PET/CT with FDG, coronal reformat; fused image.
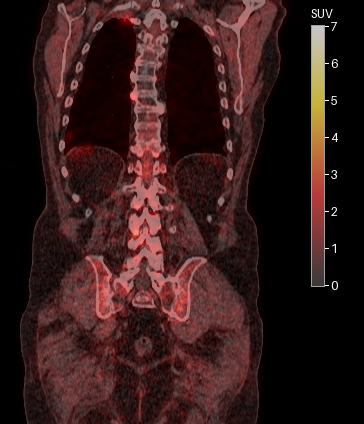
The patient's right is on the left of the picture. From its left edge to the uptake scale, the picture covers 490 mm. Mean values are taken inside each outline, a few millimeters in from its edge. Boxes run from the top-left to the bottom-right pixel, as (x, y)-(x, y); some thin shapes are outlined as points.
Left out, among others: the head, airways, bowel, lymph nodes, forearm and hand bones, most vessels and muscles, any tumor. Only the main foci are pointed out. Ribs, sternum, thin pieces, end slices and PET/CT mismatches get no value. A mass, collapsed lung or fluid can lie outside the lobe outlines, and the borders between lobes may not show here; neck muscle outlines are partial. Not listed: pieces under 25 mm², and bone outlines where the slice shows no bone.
The plane lies in the back part of the trunk.
[{"structure": "lower lobe of the left lung", "location": "(165, 43)-(223, 162)", "uptake": "mean SUV 0.4"}, {"structure": "lower lobe of the right lung", "location": "(65, 43)-(133, 158)", "uptake": "mean SUV 0.4"}, {"structure": "upper lobe of the left lung", "location": "(172, 19)-(209, 53)", "uptake": "mean SUV 0.3"}, {"structure": "upper lobe of the right lung", "location": "(87, 19)-(134, 57)", "uptake": "mean SUV 0.4"}, {"structure": "left paraspinal muscles", "location": "(164, 210)-(179, 224) and (161, 233)-(178, 245) and (161, 0)-(177, 14) and (167, 250)-(170, 252)", "uptake": "mean SUV 0.7"}, {"structure": "right paraspinal muscles", "location": "(109, 208)-(129, 258) and (133, 0)-(151, 12)"}, {"structure": "left gluteus maximus", "location": "(175, 332)-(247, 415)", "uptake": "mean SUV 0.8"}, {"structure": "right gluteus maximus", "location": "(40, 325)-(111, 419) and (41, 306)-(53, 324)", "uptake": "mean SUV 0.8"}, {"structure": "left gluteus medius", "location": "(191, 265)-(240, 331)", "uptake": "mean SUV 0.9"}, {"structure": "right gluteus medius", "location": "(60, 261)-(94, 316)", "uptake": "mean SUV 0.9"}, {"structure": "left iliac bone", "location": "(171, 257)-(205, 320)", "uptake": "mean SUV 1.8"}, {"structure": "right iliac bone", "location": "(86, 255)-(111, 318)", "uptake": "mean SUV 1.8"}, {"structure": "sacrum", "location": "(152, 276)-(176, 316) and (111, 276)-(132, 312) and (133, 293)-(155, 307)", "uptake": "mean SUV 1.4"}, {"structure": "left scapula", "location": "outline (242, 0) (263, 0) (263, 3) (260, 7) (252, 9) (238, 32) (238, 59) (241, 75) (241, 112) (238, 113) (234, 108) (235, 99) (241, 91) (237, 59) (238, 39) (232, 29) (225, 27) (217, 19) (223, 23) (236, 23) (245, 8)", "uptake": "mean SUV 1.0"}, {"structure": "right scapula", "location": "outline (59, 4) (63, 4) (68, 17) (71, 19) (77, 18) (70, 23) (70, 33) (64, 51) (64, 68) (61, 79) (63, 91) (57, 97) (65, 39) (69, 31) (66, 17) (57, 8) and (81, 8)-(85, 14)"}, {"structure": "vertebrae (parts of 17 levels)", "location": "(152, 0)-(158, 7) and (133, 2)-(138, 8) and (173, 4)-(177, 8) and (145, 9)-(164, 20) and (142, 19)-(151, 27) and (161, 21)-(167, 29) and (142, 34)-(161, 50) and (137, 49)-(158, 65) and (133, 62)-(155, 78) and (133, 77)-(156, 93) and (132, 94)-(160, 108) and (134, 109)-(161, 125) and (134, 126)-(160, 142) and (134, 143)-(160, 155) and (134, 159)-(141, 173) and (152, 161)-(158, 173) and outline (137, 176) (140, 188) (142, 186) (145, 189) (149, 188) (153, 185) (154, 178) (157, 178) (158, 183) (166, 189) (165, 192) (157, 190) (154, 193) (154, 209) (146, 196) (136, 209) (137, 191) (122, 190) (123, 186) (133, 184) and (130, 195)-(135, 207) and (156, 197)-(160, 209) and (166, 204)-(172, 209) and (133, 208)-(154, 234) and (153, 214)-(160, 234) and (128, 216)-(135, 234) and (170, 225)-(174, 232) and outline (145, 227) (146, 234) (150, 238) (156, 238) (157, 236) (155, 249) (150, 249) (149, 244) (144, 239) (141, 240) (141, 243) (137, 243) (133, 249) (131, 238) (136, 240) (142, 234) and (156, 236)-(160, 250) and (128, 240)-(132, 247) and (128, 248)-(160, 269) and (157, 255)-(162, 269) and (124, 259)-(127, 267) and (124, 268)-(138, 279) and (147, 268)-(158, 280)", "uptake": "mean SUV 1.1"}, {"structure": "right ribs", "location": "(114, 4)-(130, 10) and (130, 19)-(139, 23) and (93, 23)-(102, 31) and (139, 30)-(143, 38) and (82, 43)-(88, 53) and (137, 45)-(139, 50) and (76, 62)-(81, 72) and (71, 81)-(77, 89) and (65, 96)-(71, 106) and (63, 116)-(67, 125) and (59, 141)-(64, 149) and (128, 163)-(132, 172) and (62, 165)-(66, 175) and (72, 193)-(78, 200) and (86, 208)-(91, 215)"}, {"structure": "left ribs", "location": "(170, 21)-(176, 27) and (203, 26)-(212, 35) and (164, 36)-(166, 42) and (213, 45)-(219, 55) and (218, 64)-(223, 74) and (219, 83)-(224, 91) and (220, 98)-(226, 108) and (222, 118)-(228, 128) and (226, 141)-(231, 151) and (160, 165)-(165, 172) and (227, 167)-(231, 177) and (218, 197)-(223, 203) and (206, 214)-(210, 220)"}]